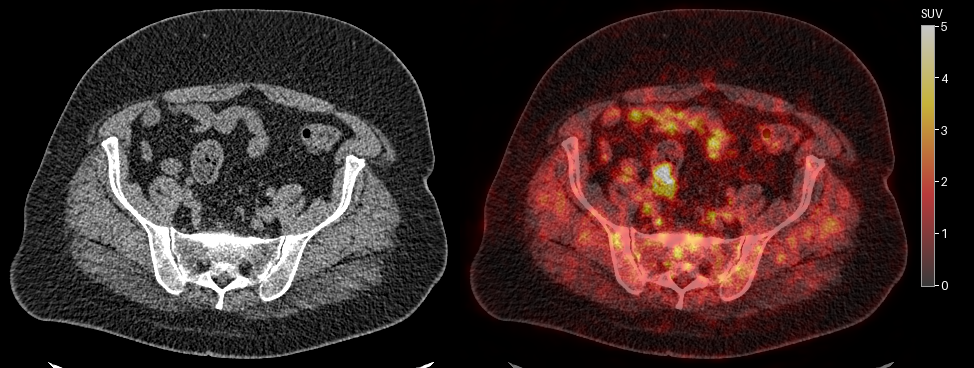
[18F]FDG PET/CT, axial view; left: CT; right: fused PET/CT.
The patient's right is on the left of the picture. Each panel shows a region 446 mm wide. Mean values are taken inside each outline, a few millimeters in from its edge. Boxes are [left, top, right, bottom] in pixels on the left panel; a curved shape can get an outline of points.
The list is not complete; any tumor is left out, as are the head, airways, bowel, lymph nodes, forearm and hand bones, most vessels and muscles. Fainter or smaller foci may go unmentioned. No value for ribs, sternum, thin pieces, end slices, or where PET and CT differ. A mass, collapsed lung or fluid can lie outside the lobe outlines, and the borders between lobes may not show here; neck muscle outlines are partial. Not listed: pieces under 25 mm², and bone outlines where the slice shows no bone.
The slice passes through the pelvis.
On this slice:
Left iliac artery: [266, 188, 273, 196]
Right iliac artery: [186, 177, 192, 186]
Left iliac vein: [259, 207, 275, 221]
Right iliac vein: [182, 193, 193, 206]
Left deep back muscles: [226, 291, 256, 312]; SUVmean 1.2
Right deep back muscles: [186, 287, 215, 307]; SUVmean 1.1
Left gluteus maximus: [285, 259, 381, 309]; SUVmean 0.9
Right gluteus maximus: [71, 239, 161, 304]; SUVmean 0.9
Left gluteus medius: [300, 177, 395, 273]; SUVmean 1.6
Right gluteus medius: [66, 165, 150, 264]; SUVmean 1.5
Right gluteus minimus: outline 100,154 104,156 111,192 122,209 106,196 100,184 96,164
Left iliopsoas: [271, 167, 344, 232]; SUVmean 1.1
Right iliopsoas: [120, 162, 181, 222]; SUVmean 1.1
Left ilium: outline 350,154 364,160 364,166 356,174 349,204 341,215 305,242 287,289 276,298 262,299 260,285 282,255 283,237 310,230 339,207 345,190 346,156; SUVmean 1.9
Right ilium: outline 111,136 118,139 119,184 125,198 143,216 168,230 168,247 184,280 181,292 168,292 157,281 148,233 112,190 108,156 102,144; SUVmean 1.9
Sacrum: [171, 231, 282, 307]; SUVmean 2.0
There is increased uptake outside the named organs at [195, 166, 213, 187] (peak above SUV 5, the top of the scale).